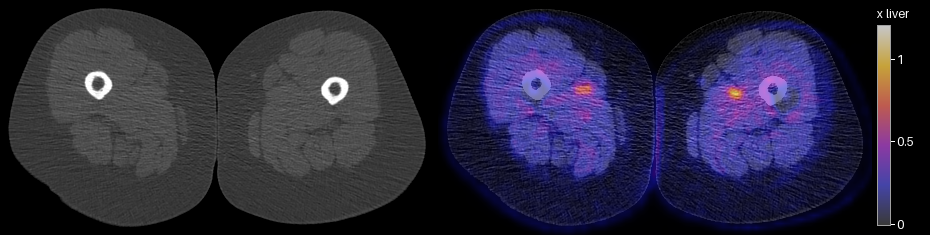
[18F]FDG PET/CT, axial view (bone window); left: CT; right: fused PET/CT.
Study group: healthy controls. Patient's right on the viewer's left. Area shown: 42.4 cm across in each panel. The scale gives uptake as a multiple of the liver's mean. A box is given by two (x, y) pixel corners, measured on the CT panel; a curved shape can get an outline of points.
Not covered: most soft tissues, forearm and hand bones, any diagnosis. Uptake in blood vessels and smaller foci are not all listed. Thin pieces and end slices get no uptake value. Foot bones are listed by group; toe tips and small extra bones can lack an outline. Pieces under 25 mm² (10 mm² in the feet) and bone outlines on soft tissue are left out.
Thighs.
| Structure | Location | Uptake |
|---|---|---|
| left femur | (320, 75)-(349, 105) | mean uptake 0.3 times the liver's |
| right femur | (84, 70)-(112, 99) | mean uptake 0.2 times the liver's |